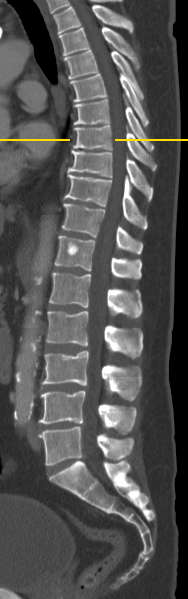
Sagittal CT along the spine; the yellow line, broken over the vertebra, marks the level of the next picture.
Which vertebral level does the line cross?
The line crosses the T8 vertebral body.
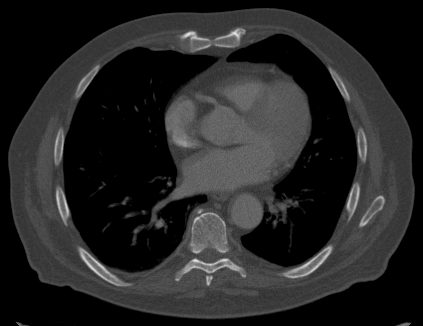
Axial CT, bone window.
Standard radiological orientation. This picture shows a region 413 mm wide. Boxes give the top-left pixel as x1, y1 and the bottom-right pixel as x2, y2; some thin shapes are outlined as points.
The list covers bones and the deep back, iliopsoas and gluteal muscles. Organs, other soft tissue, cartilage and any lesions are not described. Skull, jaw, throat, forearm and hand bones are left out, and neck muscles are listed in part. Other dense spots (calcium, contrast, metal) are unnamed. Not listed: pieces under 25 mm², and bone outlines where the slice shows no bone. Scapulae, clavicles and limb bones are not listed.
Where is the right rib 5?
At x1=76 y1=65 x2=98 y2=96.
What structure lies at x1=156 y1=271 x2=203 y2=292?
Right paraspinal muscles.
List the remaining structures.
Left rib 8: outline 329,245 332,246 331,252 312,272 294,278 284,275 305,265
Left rib 7: x1=347 y1=182 x2=358 y2=219
Right rib 7: x1=56 y1=185 x2=68 y2=224
Right rib 8: outline 78,246 97,260 119,282 129,284 113,284 102,278 81,258
Sternum: x1=190 y1=33 x2=237 y2=50
Right rib 6: x1=55 y1=126 x2=63 y2=164
Part of T7: x1=206 y1=276 x2=211 y2=285
Left rib 6: x1=358 y1=128 x2=366 y2=161
T8: x1=190 y1=209 x2=228 y2=252 and x1=176 y1=259 x2=245 y2=279
Left paraspinal muscles: x1=215 y1=271 x2=266 y2=289
Left rib 5: x1=329 y1=66 x2=349 y2=99